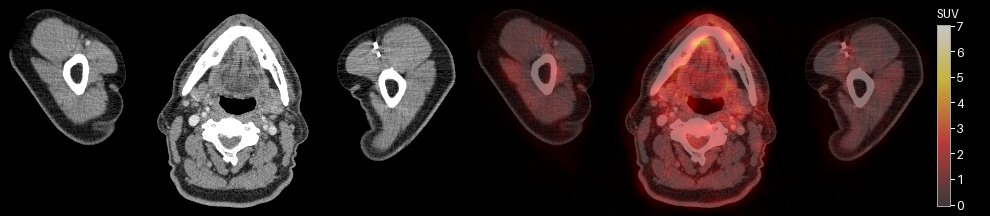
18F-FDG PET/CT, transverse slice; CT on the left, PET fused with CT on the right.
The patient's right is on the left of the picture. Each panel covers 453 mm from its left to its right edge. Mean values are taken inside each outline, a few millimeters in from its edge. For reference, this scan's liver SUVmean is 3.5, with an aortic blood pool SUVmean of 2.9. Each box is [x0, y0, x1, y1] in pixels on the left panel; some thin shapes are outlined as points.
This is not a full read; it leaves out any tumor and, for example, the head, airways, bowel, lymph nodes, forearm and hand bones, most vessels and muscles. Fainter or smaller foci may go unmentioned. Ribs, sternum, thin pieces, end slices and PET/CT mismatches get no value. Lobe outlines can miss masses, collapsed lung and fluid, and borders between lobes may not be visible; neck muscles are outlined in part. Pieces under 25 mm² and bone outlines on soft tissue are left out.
Level of the upper cervical spine.
The left humerus is at [379, 67, 405, 107], SUVmean about 0.5. Right humerus, [63, 53, 88, 94], SUVmean about 0.8. Cervical vertebra [202, 119, 258, 164]: SUVmean about 2.2.